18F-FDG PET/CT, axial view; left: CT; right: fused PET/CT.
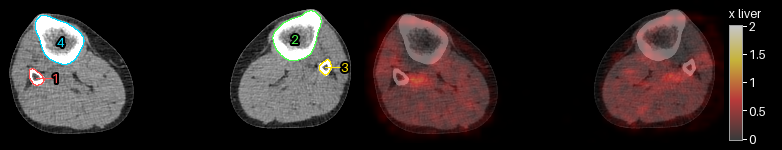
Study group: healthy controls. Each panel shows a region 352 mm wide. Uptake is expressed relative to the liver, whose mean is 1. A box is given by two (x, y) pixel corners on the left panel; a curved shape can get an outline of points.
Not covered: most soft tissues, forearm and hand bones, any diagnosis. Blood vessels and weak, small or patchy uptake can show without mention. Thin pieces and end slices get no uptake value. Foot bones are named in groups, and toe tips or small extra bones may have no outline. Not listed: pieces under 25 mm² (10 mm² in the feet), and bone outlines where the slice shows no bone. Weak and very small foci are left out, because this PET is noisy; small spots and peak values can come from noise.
Lower legs.
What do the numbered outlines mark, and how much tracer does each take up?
1: right fibula
2: left tibia, mean uptake 0.2 times the liver's
3: left fibula
4: right tibia, mean uptake 0.1 times the liver's